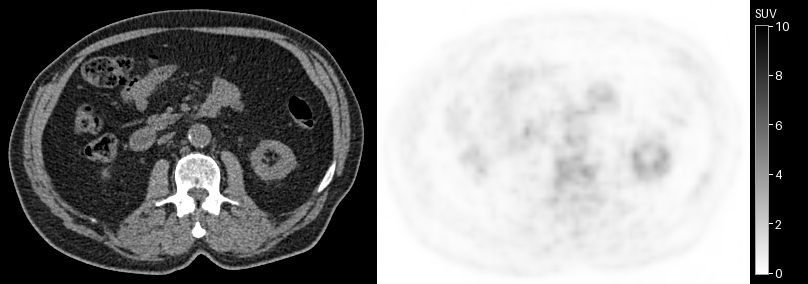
[18F]FDG PET/CT, axial slice; left: CT; right: PET, darker meaning more uptake.
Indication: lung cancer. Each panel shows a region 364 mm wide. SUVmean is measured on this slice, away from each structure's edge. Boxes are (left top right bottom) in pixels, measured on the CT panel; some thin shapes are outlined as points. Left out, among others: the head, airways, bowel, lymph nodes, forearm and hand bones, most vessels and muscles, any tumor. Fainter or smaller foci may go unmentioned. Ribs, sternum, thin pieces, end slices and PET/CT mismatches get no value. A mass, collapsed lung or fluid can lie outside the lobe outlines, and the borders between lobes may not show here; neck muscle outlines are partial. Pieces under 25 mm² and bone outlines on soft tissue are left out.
Abdomen.
Outlined structures:
- Left kidney: (251 140 296 179); SUVmean 2.5
- Right kidney: (103 170 108 177)
- Pancreas: (147 113 176 129); SUVmean 1.1
- Aorta: (187 123 211 146); SUVmean 1.7
- Inferior vena cava: (158 132 173 143)
- Left deep back muscles: (206 206 270 251); SUVmean 0.7
- Right deep back muscles: (121 209 191 256); SUVmean 0.7
- Left psoas: (221 152 243 194); SUVmean 0.8
- Right psoas: (149 161 168 196); SUVmean 0.7
- Vertebrae (parts of two levels): outline 195,153 210,157 216,163 219,170 217,191 227,200 237,203 221,202 215,214 212,204 206,200 211,192 205,186 195,185 186,189 186,196 193,200 186,201 182,216 177,214 176,203 157,205 177,193 175,170 178,161 and (186 201 193 213) and (203 201 211 211) and (194 223 203 236); SUVmean 2.4
- Left rib: (320 165 334 189)